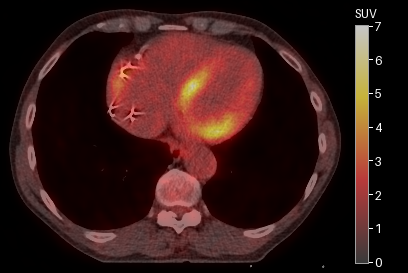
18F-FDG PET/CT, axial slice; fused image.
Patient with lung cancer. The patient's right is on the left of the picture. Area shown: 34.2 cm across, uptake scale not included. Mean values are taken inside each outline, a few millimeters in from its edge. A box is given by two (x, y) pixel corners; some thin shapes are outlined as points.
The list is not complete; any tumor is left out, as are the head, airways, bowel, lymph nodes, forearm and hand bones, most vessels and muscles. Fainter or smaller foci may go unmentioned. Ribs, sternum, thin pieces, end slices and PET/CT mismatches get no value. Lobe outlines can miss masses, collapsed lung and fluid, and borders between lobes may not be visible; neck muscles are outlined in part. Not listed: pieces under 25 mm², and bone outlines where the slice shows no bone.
The slice passes through the chest.
Anatomy and uptake:
- Left lower lobe: (203, 94)-(317, 226); SUVmean 0.3
- Right lower lobe: (35, 124)-(170, 229); SUVmean 0.3
- Right middle lobe: (32, 33)-(125, 147); SUVmean 0.2
- Left upper lobe: (255, 39)-(307, 109); SUVmean 0.2
- Myocardium: outline (235, 47) (247, 48) (259, 57) (265, 70) (264, 92) (243, 129) (228, 138) (208, 138) (204, 131) (228, 127) (246, 109) (257, 87) (257, 65) (250, 56) (240, 53) (221, 59) (194, 88) (185, 112) (178, 98) (181, 85) (203, 60); SUVmean 3.5
- Left atrium: (181, 114)-(202, 133)
- Right atrium: (111, 64)-(176, 136); SUVmean 1.9
- Left ventricle: (186, 54)-(257, 130); SUVmean 2.1
- Right ventricle: (140, 34)-(236, 96); SUVmean 1.7
- Aorta: (183, 147)-(216, 178); SUVmean 1.7
- Left deep back muscles: (183, 227)-(243, 252); SUVmean 0.7
- Right deep back muscles: (117, 227)-(173, 250); SUVmean 0.7
- Sternum: (160, 25)-(184, 29)
- Vertebrae (parts of two levels): (157, 170)-(199, 189) and (158, 210)-(174, 216) and (183, 210)-(199, 218) and (158, 216)-(199, 232)
- Right ribs: (40, 53)-(59, 76) and (26, 104)-(34, 126) and (27, 145)-(34, 169) and (40, 190)-(60, 218) and (84, 231)-(114, 241)
- Left ribs: (280, 51)-(300, 70) and (311, 91)-(320, 109) and (318, 133)-(325, 150) and (305, 173)-(316, 198) and (244, 224)-(274, 236)